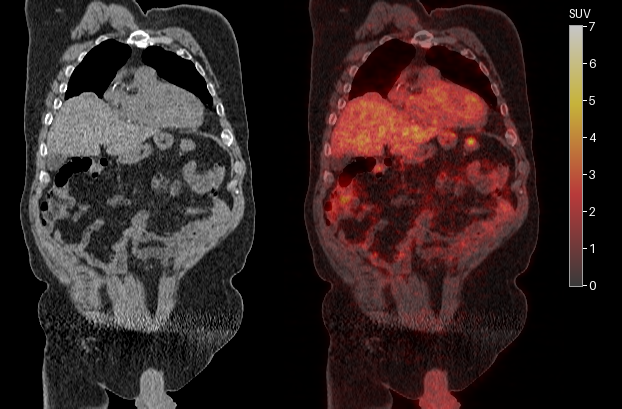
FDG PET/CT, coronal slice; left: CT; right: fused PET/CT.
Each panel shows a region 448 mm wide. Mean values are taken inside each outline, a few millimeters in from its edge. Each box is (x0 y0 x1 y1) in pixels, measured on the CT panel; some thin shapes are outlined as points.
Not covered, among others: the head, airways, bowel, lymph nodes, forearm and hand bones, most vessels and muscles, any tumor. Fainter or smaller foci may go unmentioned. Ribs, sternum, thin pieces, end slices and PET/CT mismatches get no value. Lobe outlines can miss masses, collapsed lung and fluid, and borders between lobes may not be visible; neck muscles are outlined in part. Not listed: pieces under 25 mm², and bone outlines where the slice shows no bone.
The plane lies in the front part of the trunk.
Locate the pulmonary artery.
At (138 68 151 70).
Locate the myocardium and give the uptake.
At (152 83 202 128); SUVmean 2.2.
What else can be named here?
Stomach: (119 144 152 162) and (152 133 173 149); SUVmean 1.7
Sternum: (128 30 150 46)
Right ribs: (96 36 107 44) and (79 53 85 61) and (65 66 73 74) and (60 84 66 91) and (54 99 60 108) and (45 114 52 125) and (41 144 46 155) and (39 171 44 179)
Gallbladder: (47 156 64 168); SUVmean 0.9
Left ventricle: (163 90 197 123); SUVmean 2.5
Right upper lobe: (72 41 130 83); SUVmean 0.5
Right atrium: (103 77 129 110); SUVmean 2.2
Right middle lobe: (65 75 107 98); SUVmean 0.8
Left ribs: (182 51 190 59) and (194 64 203 76) and (206 84 214 95) and (216 103 222 115) and (221 131 231 143)
Left upper lobe: (143 47 211 104); SUVmean 0.4
Liver: (47 94 158 157); SUVmean 2.8
Right ventricle: (120 71 169 127); SUVmean 2.3